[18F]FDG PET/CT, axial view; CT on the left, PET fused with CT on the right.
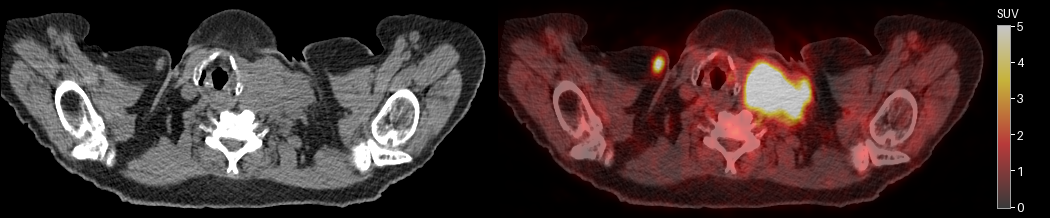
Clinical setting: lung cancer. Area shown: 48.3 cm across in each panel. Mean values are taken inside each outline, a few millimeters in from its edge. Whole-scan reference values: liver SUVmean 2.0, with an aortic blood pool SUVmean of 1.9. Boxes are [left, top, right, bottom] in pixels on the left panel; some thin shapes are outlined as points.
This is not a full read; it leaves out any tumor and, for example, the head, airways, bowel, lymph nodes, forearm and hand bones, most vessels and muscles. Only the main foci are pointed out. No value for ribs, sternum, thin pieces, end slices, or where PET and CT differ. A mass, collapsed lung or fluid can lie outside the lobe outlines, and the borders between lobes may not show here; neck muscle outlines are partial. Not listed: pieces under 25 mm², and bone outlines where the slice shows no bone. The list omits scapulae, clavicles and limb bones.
Level of the middle cervical spine.
Left deep back muscles (part), [241, 150, 271, 175], SUVmean 1.1. Right deep back muscles (part) [192, 145, 223, 171]: SUVmean 1.0. Cervical vertebra, outline 247,112 252,115 251,123 257,124 251,129 253,135 268,131 258,148 244,152 235,161 237,171 227,171 229,160 226,155 206,142 206,138 212,135 199,126 215,130 216,124 210,118 218,123 221,114 238,117, SUVmean 1.4.
An area of increased uptake lies at the level of the middle of the neck, far left of the midline, covering [246, 61, 313, 122]; peak above SUV 5, the top of the scale. There is a focus of increased uptake at the level of the middle of the neck, over 4 cm in front of the spine, right of the midline (peak above SUV 5, the top of the scale), at [155, 56, 166, 72].